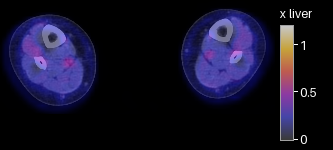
18F-FDG PET/CT, axial view; PET fused with CT.
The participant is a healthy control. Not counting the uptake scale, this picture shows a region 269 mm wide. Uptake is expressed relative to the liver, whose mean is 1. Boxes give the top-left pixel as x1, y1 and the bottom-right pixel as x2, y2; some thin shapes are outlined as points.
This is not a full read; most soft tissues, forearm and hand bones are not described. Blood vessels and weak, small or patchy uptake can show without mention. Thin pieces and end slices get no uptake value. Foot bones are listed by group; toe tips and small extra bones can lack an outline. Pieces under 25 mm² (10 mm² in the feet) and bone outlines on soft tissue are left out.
Lower legs.
Left fibula: x1=230 y1=51 x2=241 y2=63. Right fibula: x1=34 y1=56 x2=46 y2=69. Left tibia, x1=209 y1=19 x2=232 y2=41, mean uptake 0.1 times the liver's. Right tibia, x1=42 y1=24 x2=65 y2=48, mean uptake 0.1 times the liver's.